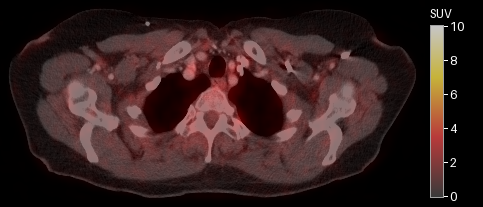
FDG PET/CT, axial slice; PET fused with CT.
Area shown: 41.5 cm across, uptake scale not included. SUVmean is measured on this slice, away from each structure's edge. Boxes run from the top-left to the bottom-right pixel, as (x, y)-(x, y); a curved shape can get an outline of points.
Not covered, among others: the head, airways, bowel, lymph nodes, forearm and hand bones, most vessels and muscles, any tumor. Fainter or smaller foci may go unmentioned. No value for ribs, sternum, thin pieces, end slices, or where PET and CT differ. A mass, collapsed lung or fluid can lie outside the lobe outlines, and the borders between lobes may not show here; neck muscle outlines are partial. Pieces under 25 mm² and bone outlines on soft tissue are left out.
Level of the thoracic inlet.
Structures:
- Left upper lobe: (229, 73)-(281, 134); SUVmean about 0.7
- Right upper lobe: (145, 73)-(208, 131); SUVmean about 0.7
- Left deep back muscles: (215, 135)-(242, 157); SUVmean about 1.2
- Right deep back muscles: (174, 132)-(207, 160); SUVmean about 1.4
- Left clavicle: (243, 40)-(264, 63); SUVmean about 1.0
- Right clavicle: (164, 40)-(192, 62); SUVmean about 1.0
- Left humerus: (340, 85)-(351, 95)
- Right humerus: (68, 82)-(90, 96)
- Left scapula: (308, 92)-(355, 165); SUVmean about 0.8
- Right scapula: outline (86, 90) (94, 92) (94, 104) (100, 112) (118, 119) (116, 126) (109, 131) (101, 128) (93, 131) (91, 144) (96, 162) (88, 159) (80, 139) (84, 121) (68, 105) (69, 97) (79, 96); SUVmean about 0.9
- Vertebrae (parts of two levels): (195, 87)-(228, 112) and outline (197, 113) (202, 113) (202, 120) (209, 130) (224, 115) (225, 122) (234, 127) (239, 135) (239, 139) (234, 139) (227, 132) (215, 132) (208, 162) (209, 141) (205, 133) (197, 129) (187, 136) (180, 134) (183, 127) (195, 122); SUVmean about 2.0
- Right ribs: (146, 78)-(161, 91) and (177, 106)-(194, 131) and (128, 107)-(141, 117) and (131, 126)-(148, 136)
- Left ribs: (272, 81)-(285, 94) and (228, 106)-(247, 136) and (286, 110)-(299, 120) and (277, 129)-(294, 140)